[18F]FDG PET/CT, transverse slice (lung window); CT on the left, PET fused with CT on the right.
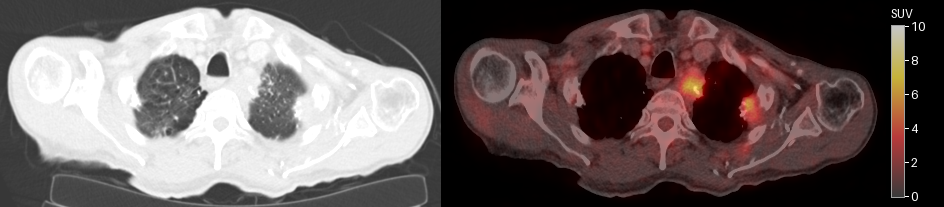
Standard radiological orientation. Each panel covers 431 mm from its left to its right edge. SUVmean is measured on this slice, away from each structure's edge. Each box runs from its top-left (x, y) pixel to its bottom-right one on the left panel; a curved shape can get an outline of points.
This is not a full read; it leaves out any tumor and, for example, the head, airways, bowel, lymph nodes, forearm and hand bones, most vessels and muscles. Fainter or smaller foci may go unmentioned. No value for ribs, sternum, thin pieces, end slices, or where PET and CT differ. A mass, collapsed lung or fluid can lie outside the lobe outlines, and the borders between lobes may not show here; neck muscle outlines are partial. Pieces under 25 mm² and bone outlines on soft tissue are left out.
Lower neck and top of the chest.
[{"structure": "upper lobe of the left lung", "location": "(248, 63) to (306, 140)", "uptake": "mean SUV 0.7"}, {"structure": "upper lobe of the right lung", "location": "(135, 53) to (206, 137)", "uptake": "mean SUV 0.5"}, {"structure": "left lobe of the thyroid", "location": "(220, 39) to (240, 49)"}, {"structure": "right lobe of the thyroid", "location": "(207, 42) to (219, 53)"}, {"structure": "left paraspinal muscles", "location": "(224, 141) to (254, 166)", "uptake": "mean SUV 1.0"}, {"structure": "right paraspinal muscles", "location": "(181, 137) to (214, 166)", "uptake": "mean SUV 1.0"}, {"structure": "left clavicle", "location": "(243, 17) to (276, 38)", "uptake": "mean SUV 1.5"}, {"structure": "right clavicle", "location": "(159, 14) to (206, 38)", "uptake": "mean SUV 1.2"}, {"structure": "left humerus", "location": "(369, 77) to (418, 131)", "uptake": "mean SUV 0.4"}, {"structure": "right humerus", "location": "(25, 48) to (71, 102)", "uptake": "mean SUV 0.4"}, {"structure": "left scapula", "location": "outline (362, 107) (376, 126) (372, 135) (358, 135) (321, 159) (283, 175) (287, 169) (325, 154) (334, 143) (339, 125) (347, 122)", "uptake": "mean SUV 1.0"}, {"structure": "right scapula", "location": "outline (83, 51) (99, 63) (103, 76) (98, 96) (101, 124) (121, 146) (140, 156) (142, 163) (134, 155) (121, 151) (112, 139) (85, 118) (76, 103) (64, 104) (72, 80) (85, 75) (86, 68) (80, 57)", "uptake": "mean SUV 1.1"}, {"structure": "vertebrae (parts of two levels)", "location": "(202, 89) to (240, 112) and outline (208, 113) (218, 113) (211, 121) (218, 132) (223, 132) (230, 123) (224, 115) (232, 115) (237, 126) (252, 137) (251, 143) (237, 137) (225, 140) (220, 149) (218, 169) (215, 168) (215, 141) (209, 134) (187, 140) (187, 133) (201, 126)", "uptake": "mean SUV 1.6"}, {"structure": "right ribs", "location": "(151, 40) to (174, 57) and (119, 78) to (137, 102) and (192, 109) to (204, 126) and (127, 126) to (144, 143)"}, {"structure": "left ribs", "location": "(278, 47) to (300, 71) and (313, 86) to (328, 109) and (238, 113) to (250, 129) and (304, 126) to (320, 143)"}]
There is a focus of increased uptake in the lower neck or upper chest, left of the midline, next to the upper lobe of the left lung and the spine (SUV up to 6.5 here), at (233, 69) to (261, 99). A focus of increased uptake lies in the lower neck or upper chest, left of the midline, next to the upper lobe of the left lung and a left rib, at (297, 94) to (314, 121); SUV up to 6.1 here.